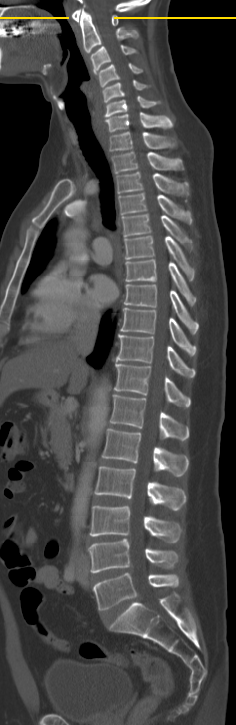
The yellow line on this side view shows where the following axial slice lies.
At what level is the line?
Level: C1.
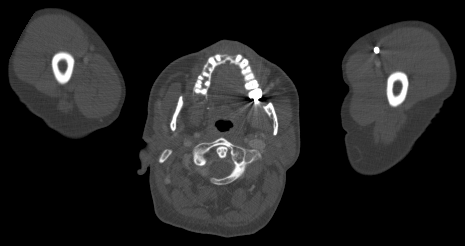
Axial CT, bone window.
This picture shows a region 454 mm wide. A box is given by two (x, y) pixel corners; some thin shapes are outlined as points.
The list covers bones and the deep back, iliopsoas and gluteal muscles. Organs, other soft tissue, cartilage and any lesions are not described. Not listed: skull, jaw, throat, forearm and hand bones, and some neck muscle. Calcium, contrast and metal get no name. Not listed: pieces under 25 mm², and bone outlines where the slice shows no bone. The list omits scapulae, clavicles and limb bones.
| Structure | Location |
|---|---|
| C1 vertebra | outline (219, 138) (246, 151) (243, 173) (223, 185) (210, 182) (210, 177) (227, 177) (236, 167) (226, 145) (219, 143) (211, 147) (203, 155) (204, 165) (194, 163) (191, 154) (199, 143) (210, 143) and (248, 149)-(260, 162) |
| part of C2 | (216, 146)-(227, 157) |